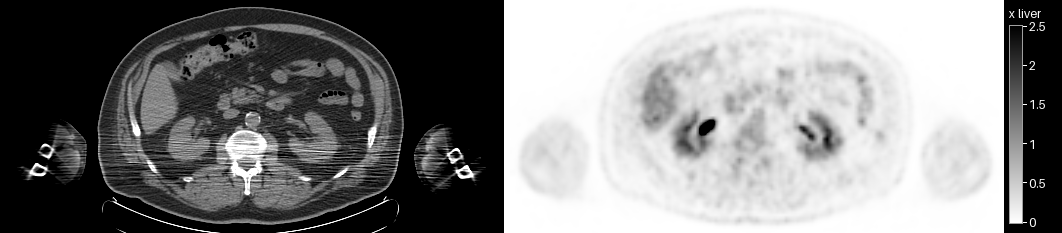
18F-FDG PET/CT, axial slice; left: CT; right: PET, darker meaning more uptake.
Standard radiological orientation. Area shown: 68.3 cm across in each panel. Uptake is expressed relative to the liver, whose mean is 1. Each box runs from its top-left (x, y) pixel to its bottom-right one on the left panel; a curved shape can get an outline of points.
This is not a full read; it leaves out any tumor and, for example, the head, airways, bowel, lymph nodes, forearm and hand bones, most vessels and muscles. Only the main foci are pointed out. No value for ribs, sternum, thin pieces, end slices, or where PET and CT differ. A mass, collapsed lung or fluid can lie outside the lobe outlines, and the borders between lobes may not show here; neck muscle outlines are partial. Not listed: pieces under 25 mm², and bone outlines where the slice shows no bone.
Abdominal level.
Gallbladder: (163, 61) to (180, 81). Left kidney (289, 113) to (336, 162): about 1.3 x liver. Right kidney, (168, 116) to (209, 159), about 1.4 x liver. The liver is at (141, 64) to (178, 133), here 1.0 times the whole liver's mean. The pancreas is at (232, 87) to (258, 103), about 0.7 x liver. Aorta, (245, 111) to (259, 127), about 0.8 x liver. The IVC is at (223, 108) to (238, 118). Left paraspinal muscles (252, 172) to (306, 207): about 0.3 x liver. Right paraspinal muscles (187, 176) to (242, 207): about 0.3 x liver. Left psoas muscle at (266, 135) to (275, 160). The right psoas muscle is at (216, 138) to (225, 164). Vertebrae (parts of two levels) (226, 131) to (265, 175) and (255, 161) to (261, 172) and outline (237, 168) (245, 172) (253, 168) (256, 170) (256, 173) (249, 179) (248, 194) (245, 193) (244, 178) (235, 172): about 0.8 x liver. The right ribs are at (132, 124) to (139, 135) and (147, 160) to (155, 172) and (183, 177) to (191, 181). The left ribs are at (369, 139) to (372, 145) and (334, 169) to (347, 177) and (300, 176) to (310, 180).
Increased uptake in or close to the left kidney lies at (297, 127) to (302, 130), (305, 134) to (308, 137) and (321, 135) to (325, 145); highest among them: peak above the display maximum of 2.5 x liver. On PET there is increased uptake at (195, 120) to (210, 135), in or next to the right kidney (peak above the display maximum of 2.5 x liver).